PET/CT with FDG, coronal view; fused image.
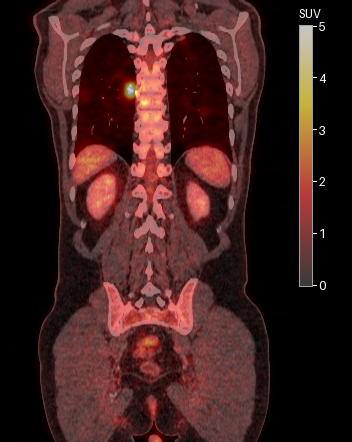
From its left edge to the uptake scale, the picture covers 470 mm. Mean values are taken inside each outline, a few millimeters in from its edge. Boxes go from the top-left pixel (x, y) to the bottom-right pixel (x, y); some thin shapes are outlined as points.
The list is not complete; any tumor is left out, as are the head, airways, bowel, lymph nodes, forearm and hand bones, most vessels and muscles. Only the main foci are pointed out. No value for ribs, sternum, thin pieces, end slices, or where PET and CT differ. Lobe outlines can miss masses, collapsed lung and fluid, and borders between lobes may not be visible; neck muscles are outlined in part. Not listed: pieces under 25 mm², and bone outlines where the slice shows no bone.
The plane lies in the back part of the trunk.
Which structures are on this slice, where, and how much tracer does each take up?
[{"structure": "left kidney", "location": "(187, 184) to (209, 218)", "uptake": "SUVmean about 1.9"}, {"structure": "right kidney", "location": "(86, 174) to (115, 216)", "uptake": "SUVmean about 2.0"}, {"structure": "liver", "location": "(74, 146) to (116, 183)", "uptake": "SUVmean about 1.8"}, {"structure": "left lower lobe", "location": "(167, 43) to (230, 164)", "uptake": "SUVmean about 0.6"}, {"structure": "right lower lobe", "location": "(76, 60) to (134, 162)", "uptake": "SUVmean about 0.6"}, {"structure": "left upper lobe", "location": "(185, 34) to (213, 53)"}, {"structure": "right upper lobe", "location": "(84, 36) to (129, 66)", "uptake": "SUVmean about 0.5"}, {"structure": "spleen", "location": "(185, 148) to (229, 186)", "uptake": "SUVmean about 1.8"}, {"structure": "left deep back muscles", "location": "(154, 219) to (193, 286) and (151, 2) to (173, 31)", "uptake": "SUVmean about 0.7"}, {"structure": "right deep back muscles", "location": "(104, 219) to (144, 291) and (125, 6) to (144, 35)", "uptake": "SUVmean about 0.6"}, {"structure": "left gluteus maximus", "location": "(170, 307) to (251, 441)", "uptake": "SUVmean about 0.6"}, {"structure": "right gluteus maximus", "location": "(56, 305) to (127, 441)", "uptake": "SUVmean about 0.6"}, {"structure": "left gluteus medius", "location": "(193, 283) to (213, 323)", "uptake": "SUVmean about 0.6"}, {"structure": "right gluteus medius", "location": "(91, 287) to (108, 319)", "uptake": "SUVmean about 0.7"}, {"structure": "left ilium", "location": "(175, 277) to (196, 334)", "uptake": "SUVmean about 1.7"}, {"structure": "right ilium", "location": "(103, 283) to (123, 334)", "uptake": "SUVmean about 1.6"}, {"structure": "sacrum", "location": "(120, 298) to (178, 332) and (156, 298) to (163, 306)", "uptake": "SUVmean about 1.7"}, {"structure": "left scapula", "location": "outline (241, 11) (247, 13) (247, 18) (240, 24) (234, 34) (239, 66) (239, 93) (237, 95) (238, 69) (234, 57) (232, 37) (227, 31) (218, 29) (218, 26) (231, 30) (237, 23)", "uptake": "SUVmean about 0.7"}, {"structure": "right scapula", "location": "outline (50, 17) (58, 19) (61, 31) (67, 36) (76, 32) (78, 34) (71, 36) (66, 43) (64, 64) (66, 95) (62, 78) (64, 41) (54, 31) (49, 20)", "uptake": "SUVmean about 0.9"}, {"structure": "vertebrae (parts of 17 levels)", "location": "(144, 0) to (148, 5) and (146, 13) to (149, 20) and (144, 24) to (153, 35) and (140, 30) to (168, 46) and (130, 32) to (137, 40) and (153, 45) to (162, 55) and (135, 47) to (146, 53) and (139, 62) to (160, 78) and (139, 77) to (162, 93) and (139, 94) to (162, 108) and (138, 110) to (162, 124) and (139, 125) to (162, 143) and (139, 144) to (148, 158) and (155, 144) to (162, 158) and (138, 163) to (143, 175) and (156, 165) to (163, 175) and (131, 184) to (146, 211) and (153, 184) to (171, 211) and (135, 202) to (141, 216) and (158, 204) to (164, 218) and (139, 215) to (157, 233) and (160, 227) to (163, 237) and (134, 228) to (137, 237) and (145, 238) to (152, 252) and (145, 262) to (151, 278) and (142, 283) to (159, 295)", "uptake": "SUVmean about 2.0"}, {"structure": "right ribs", "location": "(114, 30) to (128, 38) and (81, 37) to (94, 50) and (128, 45) to (135, 51) and (75, 56) to (82, 66) and (134, 58) to (140, 68) and (73, 71) to (80, 81) and (136, 73) to (140, 83) and (73, 86) to (78, 96) and (136, 90) to (138, 98) and (73, 105) to (77, 119) and (134, 120) to (138, 132) and (72, 125) to (76, 139) and (133, 144) to (137, 153) and (70, 154) to (74, 168) and (131, 165) to (137, 175) and (70, 187) to (74, 199) and (81, 221) to (84, 226)"}, {"structure": "left ribs", "location": "(170, 26) to (190, 36) and (201, 32) to (218, 42) and (163, 43) to (171, 51) and (217, 51) to (225, 61) and (160, 58) to (165, 68) and (221, 66) to (228, 78) and (160, 73) to (163, 83) and (226, 84) to (231, 95) and (163, 90) to (165, 96) and (228, 105) to (232, 117) and (162, 105) to (165, 113) and (163, 122) to (166, 130) and (229, 129) to (233, 145) and (164, 144) to (170, 151) and (232, 165) to (235, 181) and (165, 167) to (170, 175) and (229, 197) to (232, 207) and (217, 227) to (220, 231)"}]
There is a focus of increased uptake in the right lung field (peak over SUV 5, where the scale ends), at (125, 82) to (136, 98).